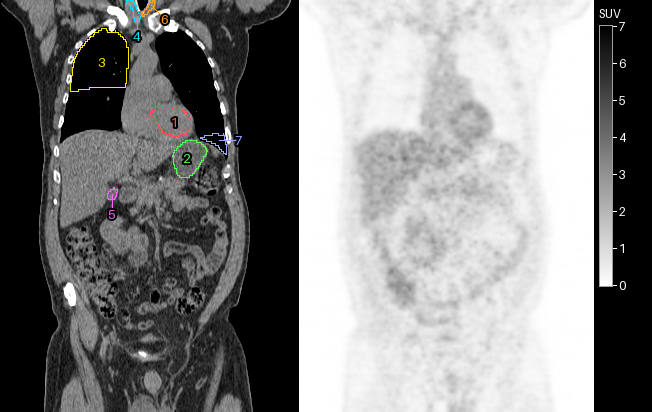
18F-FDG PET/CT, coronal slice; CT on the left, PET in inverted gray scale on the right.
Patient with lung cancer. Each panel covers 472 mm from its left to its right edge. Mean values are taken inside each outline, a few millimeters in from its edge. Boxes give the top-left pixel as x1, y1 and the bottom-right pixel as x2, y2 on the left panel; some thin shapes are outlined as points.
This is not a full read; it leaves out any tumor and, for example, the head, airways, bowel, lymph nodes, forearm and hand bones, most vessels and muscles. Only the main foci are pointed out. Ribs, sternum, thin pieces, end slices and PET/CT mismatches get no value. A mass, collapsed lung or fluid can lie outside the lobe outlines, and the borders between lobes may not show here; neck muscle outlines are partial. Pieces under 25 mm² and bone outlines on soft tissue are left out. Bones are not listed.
The plane lies in the middle of the trunk.
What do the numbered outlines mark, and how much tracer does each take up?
1: left ventricle, SUVmean 2.1, similar to the liver
2: stomach, SUVmean 1.0, below the liver
3: right upper lobe, SUVmean 0.4, well below the liver
4: right thyroid lobe
5: gallbladder, SUVmean 1.1, below the liver
6: left thyroid lobe
7: left lower lobe
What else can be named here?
Urinary bladder: x1=143 y1=335 x2=153 y2=340
Liver: x1=60 y1=129 x2=179 y2=226; SUVmean 2.1
Right lower lobe: outline 105,120 114,120 119,122 120,126 114,130 85,128 68,134 61,139 62,129 69,125 98,124
Right middle lobe: x1=62 y1=88 x2=123 y2=128; SUVmean 0.4, well below the liver
Left upper lobe: x1=155 y1=30 x2=223 y2=136; SUVmean 0.4, well below the liver
Pancreas: outline 168,176 182,182 176,194 162,188 152,198 147,199 138,212 130,214 129,208 135,205 137,198 137,187 156,191 156,186 147,184 154,184 161,178 167,178; SUVmean 1.7, below the liver
Myocardium: outline 164,99 178,101 192,112 195,122 194,130 187,138 161,139 154,136 149,116 154,118 158,128 165,135 179,137 180,135 186,135 190,130 190,118 187,112 175,106 162,108 159,103; SUVmean 2.3, similar to the liver
Right atrium: x1=119 y1=90 x2=147 y2=136; SUVmean 1.7, below the liver
Right ventricle: x1=144 y1=118 x2=153 y2=136
Aorta: x1=130 y1=49 x2=157 y2=109; SUVmean 1.6, below the liver
Right femoral artery: x1=100 y1=335 x2=107 y2=357
Right femoral vein: x1=108 y1=346 x2=111 y2=357
Portal and splenic vein: outline 127,176 132,176 149,187 156,187 156,190 143,188 140,184 121,181
Main pulmonary artery: x1=153 y1=75 x2=171 y2=98; SUVmean 1.7, below the liver
Right iliopsoas: x1=77 y1=303 x2=98 y2=347; SUVmean 0.9